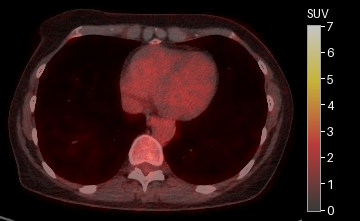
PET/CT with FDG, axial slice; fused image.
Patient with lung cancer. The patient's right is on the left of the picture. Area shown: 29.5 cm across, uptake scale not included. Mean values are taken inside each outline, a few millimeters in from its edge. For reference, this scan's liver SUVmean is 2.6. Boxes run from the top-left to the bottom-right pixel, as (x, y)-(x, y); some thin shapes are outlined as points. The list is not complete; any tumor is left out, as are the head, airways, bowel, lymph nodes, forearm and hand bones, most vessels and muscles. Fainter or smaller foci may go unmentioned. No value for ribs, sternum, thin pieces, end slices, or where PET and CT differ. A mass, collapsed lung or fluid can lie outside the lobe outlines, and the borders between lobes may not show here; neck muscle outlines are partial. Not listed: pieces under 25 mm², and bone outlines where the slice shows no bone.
Thoracic level.
[{"structure": "left lower lobe", "location": "(164, 87)-(267, 183)", "uptake": "SUVmean 0.5, well below the liver"}, {"structure": "right lower lobe", "location": "(35, 58)-(145, 183)", "uptake": "SUVmean 0.5, well below the liver"}, {"structure": "right middle lobe", "location": "(47, 36)-(139, 64)", "uptake": "SUVmean 0.2, well below the liver"}, {"structure": "left upper lobe", "location": "(191, 36)-(264, 95)", "uptake": "SUVmean 0.3, well below the liver"}, {"structure": "myocardium", "location": "outline (196, 51) (211, 55) (218, 65) (216, 93) (199, 113) (188, 118) (170, 117) (156, 106) (153, 92) (177, 61)", "uptake": "SUVmean 1.3, below the liver"}, {"structure": "right atrium", "location": "(117, 70)-(148, 103)", "uptake": "SUVmean 1.7, below the liver"}, {"structure": "left ventricle", "location": "(162, 58)-(212, 111)", "uptake": "SUVmean 1.9, below the liver"}, {"structure": "right ventricle", "location": "(129, 46)-(190, 94)", "uptake": "SUVmean 1.7, below the liver"}, {"structure": "aorta", "location": "(152, 119)-(176, 141)", "uptake": "SUVmean 1.9, below the liver"}, {"structure": "inferior vena cava", "location": "(121, 96)-(142, 112)"}, {"structure": "left deep back muscles", "location": "(148, 183)-(194, 201)", "uptake": "SUVmean 0.8"}, {"structure": "right deep back muscles", "location": "(102, 182)-(140, 199)", "uptake": "SUVmean 0.8"}, {"structure": "vertebra", "location": "(129, 135)-(162, 165) and (128, 173)-(163, 188)", "uptake": "SUVmean 2.3"}, {"structure": "right ribs", "location": "(68, 28)-(80, 38) and (36, 66)-(43, 77) and (31, 97)-(35, 111) and (32, 129)-(37, 144) and (43, 163)-(55, 178) and (80, 186)-(96, 192)"}, {"structure": "left ribs", "location": "(230, 32)-(236, 38) and (259, 62)-(266, 73) and (267, 96)-(272, 110) and (260, 129)-(265, 143) and (238, 161)-(252, 178) and (196, 186)-(214, 193)"}]